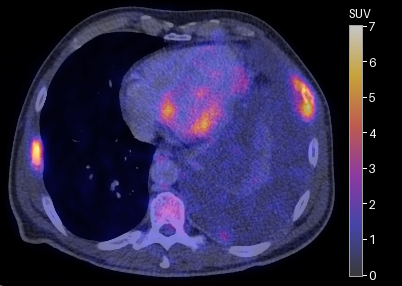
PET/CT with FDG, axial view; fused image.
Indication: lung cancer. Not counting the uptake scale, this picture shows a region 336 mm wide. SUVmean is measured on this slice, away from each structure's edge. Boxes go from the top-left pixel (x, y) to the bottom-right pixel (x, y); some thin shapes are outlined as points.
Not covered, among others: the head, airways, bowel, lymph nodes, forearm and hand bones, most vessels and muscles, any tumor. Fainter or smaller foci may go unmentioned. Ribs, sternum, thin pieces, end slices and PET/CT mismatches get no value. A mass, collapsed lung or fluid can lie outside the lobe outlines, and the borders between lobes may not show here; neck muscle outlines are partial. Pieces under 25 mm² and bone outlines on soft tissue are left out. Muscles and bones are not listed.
Thoracic level.
| Structure | Location | Uptake |
|---|---|---|
| lower lobe of the right lung | (40, 110) to (155, 240) | mean SUV 0.4 |
| middle lobe of the right lung | (40, 32) to (164, 128) | mean SUV 0.3 |
| heart muscle | outline (214, 44) (235, 48) (241, 56) (242, 75) (227, 120) (218, 131) (199, 137) (194, 130) (211, 120) (234, 74) (232, 56) (225, 51) (206, 55) (190, 89) (176, 105) (173, 117) (166, 104) (192, 59) | mean SUV 2.0 |
| left atrium | (174, 119) to (191, 134) | - |
| right atrium | (116, 75) to (165, 140) | mean SUV 1.0 |
| left ventricle | (174, 52) to (233, 131) | mean SUV 2.1 |
| right ventricle | (139, 44) to (208, 106) | mean SUV 1.2 |
| aorta | (151, 159) to (175, 184) | mean SUV 1.3 |
| IVC | (143, 133) to (153, 141) | - |
There is a focus of increased uptake in the chest, left of the midline (SUV up to 6.5 here), at (290, 75) to (314, 119). A focus of increased uptake lies at the edge of a right rib, at (30, 139) to (42, 169); SUV up to 6.1 here.